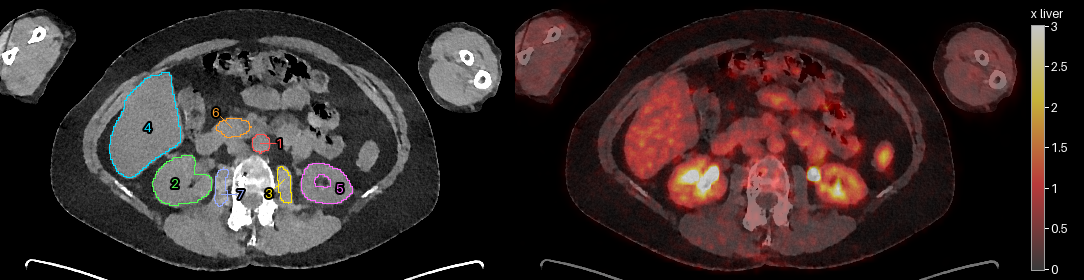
PET/CT with FDG, axial view; left: CT; right: fused PET/CT.
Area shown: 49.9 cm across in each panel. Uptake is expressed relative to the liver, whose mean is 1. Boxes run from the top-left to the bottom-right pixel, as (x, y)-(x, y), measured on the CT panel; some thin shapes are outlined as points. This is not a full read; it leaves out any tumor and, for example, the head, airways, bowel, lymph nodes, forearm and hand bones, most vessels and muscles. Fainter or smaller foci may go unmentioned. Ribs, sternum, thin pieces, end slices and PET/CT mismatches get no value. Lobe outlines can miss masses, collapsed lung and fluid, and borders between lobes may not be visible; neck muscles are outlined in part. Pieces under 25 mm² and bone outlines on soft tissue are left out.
Abdominal level.
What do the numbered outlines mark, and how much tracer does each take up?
1: aorta, mean uptake 1.0 times the liver's
2: right kidney, mean uptake 2.0 times the liver's
3: left psoas, mean uptake 0.1 times the liver's
4: liver, mean uptake on this slice 0.9 times the whole liver's mean
5: left kidney, mean uptake 1.5 times the liver's
6: pancreas, mean uptake 0.5 times the liver's
7: right psoas, mean uptake 0.2 times the liver's
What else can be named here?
Inferior vena cava: (227, 140)-(246, 153)
Left deep back muscles: (261, 213)-(333, 252); mean uptake 0.2 times the liver's
Right deep back muscles: (169, 216)-(247, 255); mean uptake 0.3 times the liver's
Vertebrae (parts of two levels): (228, 156)-(276, 229) and (238, 212)-(250, 226) and (258, 213)-(265, 225) and (249, 235)-(254, 245); mean uptake 0.7 times the liver's
Right rib: (114, 179)-(131, 195)
Left rib: (363, 186)-(376, 197)
On PET there is increased uptake at (292, 167)-(305, 181) and (314, 179)-(329, 197), in or next to the left kidney (brightest of these: peak over 3 x liver, where the scale ends). Increased uptake in or close to the right kidney lies at (163, 166)-(203, 197); peak over 3 x liver, where the scale ends.